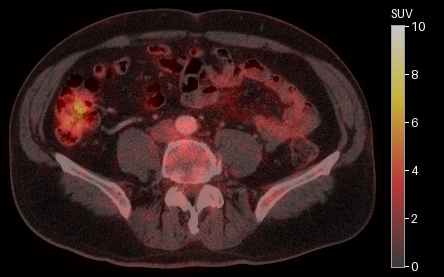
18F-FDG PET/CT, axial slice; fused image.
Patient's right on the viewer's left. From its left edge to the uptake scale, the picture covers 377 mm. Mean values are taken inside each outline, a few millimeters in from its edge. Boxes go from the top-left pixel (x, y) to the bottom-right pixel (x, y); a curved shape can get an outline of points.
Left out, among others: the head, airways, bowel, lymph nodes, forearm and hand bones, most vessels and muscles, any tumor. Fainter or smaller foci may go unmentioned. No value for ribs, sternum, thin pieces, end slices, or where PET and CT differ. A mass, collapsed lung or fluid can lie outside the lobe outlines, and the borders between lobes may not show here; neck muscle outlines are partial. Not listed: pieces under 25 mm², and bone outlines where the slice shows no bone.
Level of the iliac crests.
Anatomy and uptake:
Aorta: (179, 118) to (192, 133)
Left common iliac artery: (192, 121) to (198, 130)
Inferior vena cava: (152, 120) to (174, 139); SUVmean 2.1
Left deep back muscles: (201, 205) to (249, 247); SUVmean 0.8
Right deep back muscles: (135, 203) to (184, 247); SUVmean 0.9
Left gluteus medius: (272, 175) to (334, 217); SUVmean 0.5
Right gluteus medius: (56, 172) to (117, 217); SUVmean 0.6
Left psoas: (216, 131) to (258, 174); SUVmean 0.7
Right psoas: (118, 131) to (157, 174); SUVmean 0.8
Left ilium: outline (336, 151) (337, 160) (328, 173) (282, 194) (263, 219) (256, 220) (256, 206) (265, 192) (279, 183) (300, 177); SUVmean 1.6
Right ilium: outline (55, 154) (63, 155) (88, 174) (117, 185) (128, 198) (129, 216) (125, 219) (112, 198) (97, 185) (65, 171); SUVmean 1.3
Vertebrae (parts of two levels): (162, 140) to (220, 182) and (204, 185) to (223, 207) and (164, 188) to (177, 205) and (198, 191) to (215, 210) and outline (176, 192) (181, 192) (186, 204) (194, 208) (197, 217) (195, 226) (197, 230) (194, 233) (189, 227) (189, 220) (192, 216) (190, 209) (182, 210) (178, 205) (170, 204) (170, 200); SUVmean 2.2
There is also increased uptake at (63, 98) to (86, 125) (peak SUV 6.0 in this picture), outside the named organs.